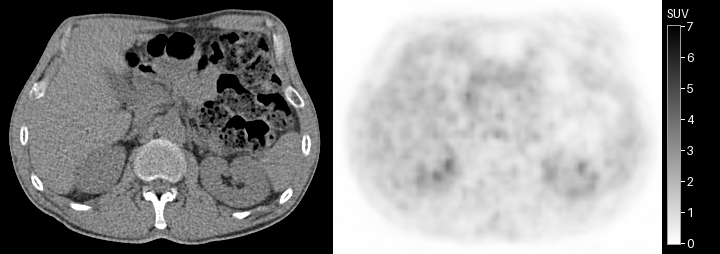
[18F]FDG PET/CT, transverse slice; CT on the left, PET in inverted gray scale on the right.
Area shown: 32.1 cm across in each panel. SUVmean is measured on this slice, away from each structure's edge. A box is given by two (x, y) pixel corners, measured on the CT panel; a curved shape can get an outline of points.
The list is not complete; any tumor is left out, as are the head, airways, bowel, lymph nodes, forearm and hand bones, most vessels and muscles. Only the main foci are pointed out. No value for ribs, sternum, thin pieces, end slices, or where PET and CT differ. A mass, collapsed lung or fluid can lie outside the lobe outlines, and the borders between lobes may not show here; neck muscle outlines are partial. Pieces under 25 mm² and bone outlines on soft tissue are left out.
Abdomen.
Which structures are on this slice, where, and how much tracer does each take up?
[{"structure": "left adrenal gland", "location": "(194, 135)-(202, 144)"}, {"structure": "right adrenal gland", "location": "(126, 128)-(137, 138)"}, {"structure": "gallbladder", "location": "(105, 68)-(128, 95)", "uptake": "SUVmean 1.0"}, {"structure": "left kidney", "location": "(201, 156)-(268, 206)", "uptake": "SUVmean 1.9"}, {"structure": "right kidney", "location": "(77, 145)-(125, 189)", "uptake": "SUVmean 2.3"}, {"structure": "liver", "location": "(31, 22)-(151, 192)", "uptake": "SUVmean 1.5"}, {"structure": "pancreas", "location": "(166, 73)-(204, 104) and (146, 85)-(164, 95)", "uptake": "SUVmean 1.8"}, {"structure": "spleen", "location": "(258, 132)-(301, 191)", "uptake": "SUVmean 1.4"}, {"structure": "stomach", "location": "(151, 47)-(199, 78)", "uptake": "SUVmean 1.5"}, {"structure": "aorta", "location": "(157, 115)-(184, 138)", "uptake": "SUVmean 1.5"}, {"structure": "inferior vena cava", "location": "(134, 104)-(153, 126)", "uptake": "SUVmean 1.7"}, {"structure": "portal and splenic vein", "location": "(148, 92)-(165, 103)"}, {"structure": "left deep back muscles", "location": "(166, 198)-(231, 234)", "uptake": "SUVmean 0.8"}, {"structure": "right deep back muscles", "location": "(86, 198)-(153, 232)", "uptake": "SUVmean 0.8"}, {"structure": "left psoas", "location": "(188, 158)-(196, 184)"}, {"structure": "right psoas", "location": "(123, 164)-(133, 184)"}, {"structure": "vertebrae (parts of two levels)", "location": "(172, 189)-(176, 197) and (146, 192)-(171, 228)"}, {"structure": "right ribs", "location": "(31, 84)-(40, 95) and (21, 125)-(27, 143) and (31, 175)-(42, 189) and (71, 204)-(88, 209)"}, {"structure": "left ribs", "location": "(286, 87)-(302, 106) and (303, 135)-(310, 154) and (280, 189)-(291, 201) and (235, 212)-(248, 217)"}]